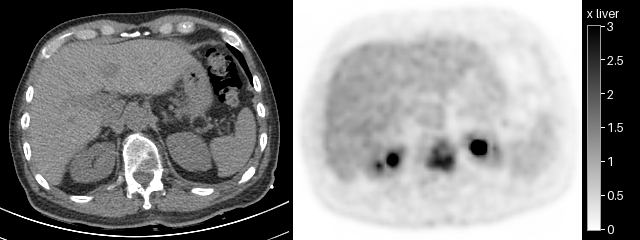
PET/CT with FDG, axial slice; CT on the left, PET in inverted gray scale on the right.
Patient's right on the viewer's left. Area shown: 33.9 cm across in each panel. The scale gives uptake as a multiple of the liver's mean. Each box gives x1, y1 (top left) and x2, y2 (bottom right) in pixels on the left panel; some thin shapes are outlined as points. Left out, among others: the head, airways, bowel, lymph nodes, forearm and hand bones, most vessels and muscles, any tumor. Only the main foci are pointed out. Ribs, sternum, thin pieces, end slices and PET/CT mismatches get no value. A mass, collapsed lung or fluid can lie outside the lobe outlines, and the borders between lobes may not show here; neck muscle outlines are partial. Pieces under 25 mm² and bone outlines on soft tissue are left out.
Abdominal level.
Left adrenal at x1=161 y1=111 x2=172 y2=122. The left kidney is at x1=166 y1=132 x2=210 y2=171, about 2.7 x liver. The right kidney is at x1=70 y1=142 x2=114 y2=182, about 1.7 x liver. The liver is at x1=29 y1=40 x2=195 y2=183, here 1.0 times the whole liver's mean. Upper lobe of the left lung at x1=228 y1=45 x2=247 y2=69. Spleen, x1=210 y1=108 x2=255 y2=176, about 0.7 x liver. Stomach with its contents, x1=180 y1=60 x2=211 y2=117, about 0.7 x liver. Aorta, x1=124 y1=104 x2=149 y2=128, about 0.8 x liver. IVC, x1=101 y1=108 x2=122 y2=127, about 0.7 x liver. Portal or splenic vein: x1=88 y1=94 x2=108 y2=103. Left paraspinal muscles, x1=153 y1=188 x2=202 y2=211, about 0.4 x liver. Right paraspinal muscles, x1=90 y1=192 x2=140 y2=214, about 0.4 x liver. The vertebrae (parts of two levels) are at x1=123 y1=135 x2=164 y2=197 and outline 152,184 159,188 149,193 147,199 150,206 145,208 145,200 143,196 136,190 133,191 133,189 141,188 145,190, about 0.9 x liver away from the focus. Right ribs: x1=26 y1=87 x2=32 y2=101 and x1=21 y1=114 x2=28 y2=128 and x1=24 y1=143 x2=29 y2=159 and x1=36 y1=175 x2=48 y2=188 and x1=108 y1=175 x2=123 y2=188 and x1=71 y1=196 x2=91 y2=202. The left ribs are at x1=232 y1=39 x2=242 y2=50 and x1=253 y1=76 x2=260 y2=91 and x1=258 y1=104 x2=263 y2=114 and x1=261 y1=135 x2=266 y2=149 and x1=240 y1=168 x2=253 y2=182 and x1=192 y1=189 x2=212 y2=194.
On PET there is increased uptake at x1=176 y1=139 x2=194 y2=156, in or next to the left kidney (peak above the display maximum of 3 x liver). On PET there is increased uptake at x1=82 y1=162 x2=89 y2=169 and x1=93 y1=152 x2=106 y2=167, in or next to the right kidney (brightest of these: peak above the display maximum of 3 x liver).
Focal uptake in the spine, at x1=137 y1=149 x2=159 y2=169: up to 2.8 x liver.